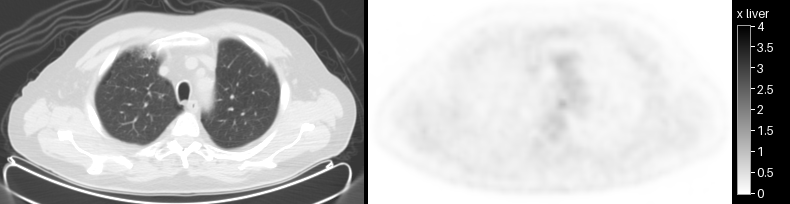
18F-FDG PET/CT, transverse slice (lung window); CT on the left, PET in inverted gray scale on the right.
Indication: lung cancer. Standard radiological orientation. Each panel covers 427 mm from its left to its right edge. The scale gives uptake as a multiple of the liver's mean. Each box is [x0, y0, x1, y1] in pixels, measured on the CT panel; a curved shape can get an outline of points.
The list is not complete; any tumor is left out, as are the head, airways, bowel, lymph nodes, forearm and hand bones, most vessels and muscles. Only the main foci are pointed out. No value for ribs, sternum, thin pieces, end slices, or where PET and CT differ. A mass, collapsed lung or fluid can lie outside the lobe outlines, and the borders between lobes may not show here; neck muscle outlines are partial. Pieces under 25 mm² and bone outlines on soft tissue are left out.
The slice passes through the chest.
| Structure | Location | Uptake |
|---|---|---|
| left lower lobe | [217, 144, 245, 149] | - |
| left upper lobe | [200, 38, 280, 143] | mean uptake 0.2 times the liver's |
| right upper lobe | [94, 45, 183, 144] | mean uptake 0.2 times the liver's |
| aorta | [204, 93, 207, 100] | - |
| left deep back muscles | [189, 154, 212, 170] | mean uptake 0.3 times the liver's |
| right deep back muscles | [155, 154, 179, 171] | mean uptake 0.3 times the liver's |
| left scapula | outline 306,123 311,124 313,128 303,131 292,145 279,151 273,157 274,166 247,165 240,167 247,160 261,161 291,144 299,135 302,125 | - |
| right scapula | outline 66,130 71,132 74,142 83,150 99,156 121,155 130,160 130,166 107,158 102,162 99,172 89,172 91,158 77,149 71,141 59,138 58,132 | - |
| sternum | [159, 31, 207, 47] | - |
| vertebrae (parts of two levels) | [173, 113, 198, 135] and [156, 141, 180, 158] and [186, 142, 211, 160] and [179, 150, 189, 167] | mean uptake 0.7 times the liver's |
| right ribs | [98, 49, 117, 75] and [89, 106, 101, 133] and [140, 144, 158, 155] | - |
| left ribs | [241, 36, 265, 58] and [281, 82, 288, 109] and outline 273,133 261,149 240,160 216,157 206,147 207,145 220,151 243,153 253,149 | - |